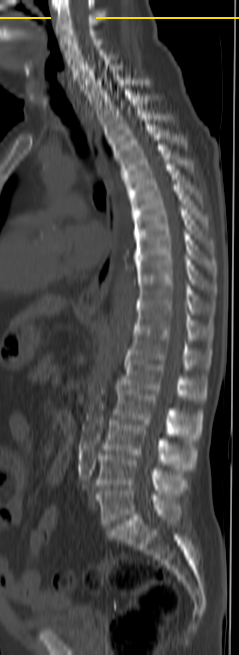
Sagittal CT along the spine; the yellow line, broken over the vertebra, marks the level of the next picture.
The line runs through the body of C2.
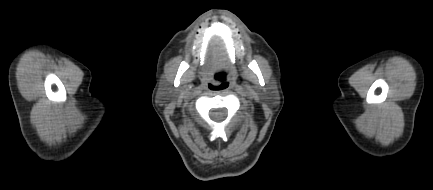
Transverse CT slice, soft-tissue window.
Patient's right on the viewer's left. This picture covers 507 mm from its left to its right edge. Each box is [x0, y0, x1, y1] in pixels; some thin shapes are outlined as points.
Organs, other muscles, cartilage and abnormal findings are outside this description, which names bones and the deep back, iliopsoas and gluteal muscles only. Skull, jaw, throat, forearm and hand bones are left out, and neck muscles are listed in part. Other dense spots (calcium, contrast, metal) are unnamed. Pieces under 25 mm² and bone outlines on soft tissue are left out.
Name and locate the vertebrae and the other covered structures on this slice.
Anatomy:
- C2: [197, 95, 237, 140]
- Left humerus: [367, 78, 388, 102]
- Right humerus: [44, 73, 65, 100]